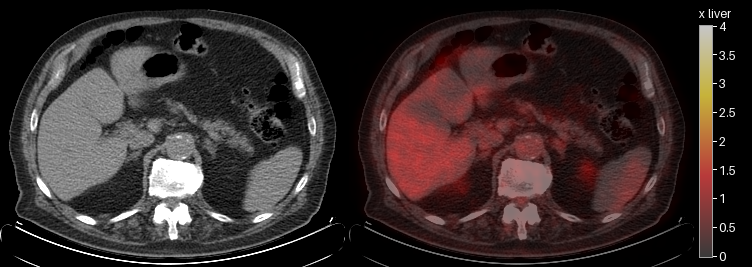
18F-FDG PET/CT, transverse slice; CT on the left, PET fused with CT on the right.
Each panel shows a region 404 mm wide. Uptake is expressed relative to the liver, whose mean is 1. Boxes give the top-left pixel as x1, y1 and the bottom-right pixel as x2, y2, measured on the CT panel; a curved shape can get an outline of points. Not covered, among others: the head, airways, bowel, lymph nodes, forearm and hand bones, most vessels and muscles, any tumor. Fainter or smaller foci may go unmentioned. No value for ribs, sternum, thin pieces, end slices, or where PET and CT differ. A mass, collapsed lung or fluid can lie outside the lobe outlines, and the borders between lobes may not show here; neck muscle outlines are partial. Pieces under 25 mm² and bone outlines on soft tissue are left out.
The slice passes through the abdomen.
The left adrenal is at x1=203 y1=143 x2=216 y2=157. The right adrenal is at x1=126 y1=150 x2=140 y2=161. The liver is at x1=38 y1=47 x2=155 y2=200 and x1=148 y1=120 x2=160 y2=133, here 0.9 times the whole liver's mean. Pancreas outline 217,120 228,123 236,132 247,137 253,148 252,154 231,147 227,142 228,136 217,130 208,131 203,126 205,121 and x1=168 y1=102 x2=181 y2=111: about 0.4 x liver. The spleen is at x1=243 y1=146 x2=302 y2=211, about 0.4 x liver. Stomach with its contents, x1=139 y1=52 x2=185 y2=88, about 0.3 x liver. The aorta is at x1=166 y1=135 x2=192 y2=158, about 0.8 x liver. IVC, x1=129 y1=132 x2=153 y2=148, about 0.7 x liver. Portal or splenic vein: x1=117 y1=122 x2=135 y2=135 and x1=208 y1=131 x2=221 y2=140. Left paraspinal muscles, x1=180 y1=217 x2=220 y2=240, about 0.2 x liver. The right paraspinal muscles are at x1=117 y1=218 x2=165 y2=240, about 0.3 x liver. The vertebrae (parts of two levels) are at x1=149 y1=159 x2=195 y2=197 and x1=180 y1=204 x2=190 y2=222 and x1=153 y1=205 x2=162 y2=222 and x1=160 y1=209 x2=183 y2=239, about 0.5 x liver. The right ribs are at x1=30 y1=109 x2=37 y2=130 and x1=37 y1=177 x2=49 y2=196 and x1=110 y1=210 x2=136 y2=221 and x1=76 y1=215 x2=95 y2=224. Left ribs at x1=308 y1=118 x2=315 y2=134 and x1=296 y1=175 x2=307 y2=191 and x1=253 y1=213 x2=271 y2=222 and x1=212 y1=213 x2=232 y2=221.